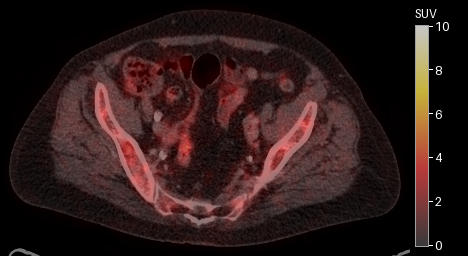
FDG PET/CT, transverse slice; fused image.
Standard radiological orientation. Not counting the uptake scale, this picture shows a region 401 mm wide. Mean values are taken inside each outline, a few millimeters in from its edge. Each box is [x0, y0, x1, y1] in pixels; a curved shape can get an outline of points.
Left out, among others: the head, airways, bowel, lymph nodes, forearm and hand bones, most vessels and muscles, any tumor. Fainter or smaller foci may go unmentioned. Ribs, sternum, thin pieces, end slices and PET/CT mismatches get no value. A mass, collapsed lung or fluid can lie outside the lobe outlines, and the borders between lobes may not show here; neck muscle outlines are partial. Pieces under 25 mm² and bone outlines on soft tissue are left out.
Pelvic level.
Left iliac artery at [250, 116, 257, 124]. The right iliac artery is at [155, 112, 161, 120]. The left iliac vein is at [245, 125, 258, 140]. The right iliac vein is at [152, 121, 161, 134]. The left gluteus maximus is at outline 333,173 343,173 349,178 349,186 340,194 284,209 255,223 242,223 245,215 255,212 285,188, SUVmean 0.6. Right gluteus maximus, outline 58,155 86,162 111,176 148,202 157,213 157,220 138,217 59,177 53,167 53,158, SUVmean 0.6. Left gluteus medius, [285, 110, 355, 178], SUVmean 0.8. The right gluteus medius is at outline 68,87 74,88 77,95 78,117 117,159 118,171 108,169 87,155 61,151 53,143 59,104, SUVmean 0.9. The left gluteus minimus is at outline 327,105 340,110 329,134 308,152 293,158 293,153 315,131 319,113, SUVmean 1.0. Right gluteus minimus outline 82,82 91,90 92,109 111,139 111,144 105,143 93,131 82,114 78,92: SUVmean 0.8. Left iliopsoas, [258, 84, 323, 140], SUVmean 1.1. The right iliopsoas is at outline 98,73 111,79 125,98 136,104 146,101 151,107 149,117 134,134 122,126 113,112, SUVmean 1.0. Left ilium outline 310,101 317,107 308,138 289,156 280,171 249,197 255,189 256,176 262,174 270,148 296,123: SUVmean 2.5. Right ilium outline 98,82 106,90 112,114 137,142 148,164 154,179 149,200 128,177 115,141 96,115: SUVmean 2.6. Sacrum, outline 156,182 167,195 179,201 191,199 217,205 211,212 214,220 198,224 185,217 187,207 175,201 169,207 171,214 162,214 153,203 and [224, 195, 246, 220], SUVmean 1.4.